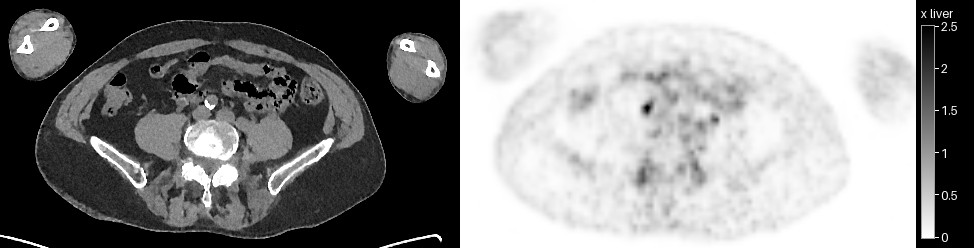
18F-FDG PET/CT, axial slice; CT on the left, PET in inverted gray scale on the right.
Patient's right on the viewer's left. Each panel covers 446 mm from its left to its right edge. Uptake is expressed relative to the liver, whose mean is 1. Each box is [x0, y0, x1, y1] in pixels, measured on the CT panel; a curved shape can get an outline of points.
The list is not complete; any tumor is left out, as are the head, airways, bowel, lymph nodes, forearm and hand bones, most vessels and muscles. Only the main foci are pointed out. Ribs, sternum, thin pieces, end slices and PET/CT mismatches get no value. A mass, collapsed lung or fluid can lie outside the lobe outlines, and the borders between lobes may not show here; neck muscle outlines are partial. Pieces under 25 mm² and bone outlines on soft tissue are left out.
Level of the iliac crests.
Left common iliac artery at [236, 117, 248, 129]. Right common iliac artery at [204, 96, 217, 109]. Left common iliac vein: [216, 108, 234, 123]. The right common iliac vein is at [193, 107, 208, 120]. Left deep back muscles, [215, 184, 268, 226], mean uptake 0.2 times the liver's. Right deep back muscles [146, 174, 198, 223]: mean uptake 0.3 times the liver's. Left psoas [244, 117, 288, 158]: mean uptake 0.2 times the liver's. Right psoas, [136, 113, 183, 156], mean uptake 0.2 times the liver's. Left ilium, outline 331,136 335,138 332,146 319,160 294,172 276,195 271,195 268,181 276,170, mean uptake 0.3 times the liver's. The right ilium is at outline 91,135 143,169 146,185 141,191 134,188 130,179 112,161 94,151 88,140, mean uptake 0.4 times the liver's. Vertebrae (parts of two levels) [185, 121, 239, 158] and [180, 161, 192, 174] and [222, 164, 238, 180] and [185, 167, 210, 206] and [213, 169, 232, 186]: mean uptake 0.6 times the liver's.
There is increased uptake outside the named organs at [185, 105, 189, 111] (peak above 2.5 times the liver's mean, the top of the scale).